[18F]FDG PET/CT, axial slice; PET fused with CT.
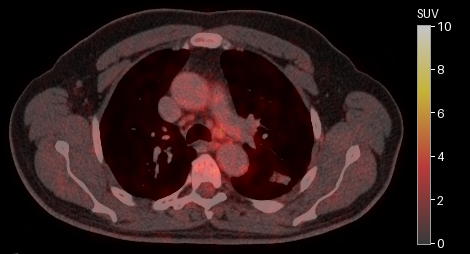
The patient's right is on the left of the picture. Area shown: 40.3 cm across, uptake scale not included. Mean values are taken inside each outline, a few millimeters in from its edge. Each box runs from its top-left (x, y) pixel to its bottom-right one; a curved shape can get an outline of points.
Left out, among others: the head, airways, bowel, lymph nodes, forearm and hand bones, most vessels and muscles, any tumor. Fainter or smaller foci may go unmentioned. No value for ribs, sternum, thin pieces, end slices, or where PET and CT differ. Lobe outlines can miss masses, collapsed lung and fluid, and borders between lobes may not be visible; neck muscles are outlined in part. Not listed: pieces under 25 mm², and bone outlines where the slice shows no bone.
The slice passes through the chest.
[{"structure": "lower lobe of the left lung", "location": "(231, 159) to (294, 198)", "uptake": "mean SUV 1.1"}, {"structure": "upper lobe of the left lung", "location": "(221, 50) to (311, 181)", "uptake": "mean SUV 0.6"}, {"structure": "upper lobe of the right lung", "location": "(100, 50) to (194, 198)", "uptake": "mean SUV 0.6"}, {"structure": "aorta", "location": "(172, 73) to (210, 109) and (217, 142) to (248, 175)", "uptake": "mean SUV 1.8"}, {"structure": "pulmonary artery", "location": "(214, 92) to (248, 140)"}, {"structure": "left paraspinal muscles", "location": "(214, 203) to (240, 222)", "uptake": "mean SUV 0.8"}, {"structure": "right paraspinal muscles", "location": "(172, 204) to (204, 223)", "uptake": "mean SUV 0.9"}, {"structure": "left scapula", "location": "outline (352, 146) (357, 146) (359, 155) (346, 167) (336, 189) (316, 205) (313, 218) (303, 219) (294, 224) (293, 220) (296, 217) (309, 210) (335, 187) (345, 164) (346, 153)"}, {"structure": "right scapula", "location": "outline (58, 141) (68, 145) (70, 171) (97, 201) (115, 213) (115, 220) (105, 212) (92, 209) (91, 197) (70, 175) (65, 157) (56, 149)"}, {"structure": "sternum", "location": "(190, 33) to (222, 47)"}, {"structure": "vertebrae (parts of two levels)", "location": "(174, 155) to (225, 209) and (206, 210) to (211, 217)", "uptake": "mean SUV 3.1"}, {"structure": "right ribs", "location": "(94, 119) to (102, 161) and (155, 177) to (189, 208) and (112, 189) to (134, 205)"}, {"structure": "left ribs", "location": "(311, 110) to (319, 137) and (300, 169) to (314, 191) and (251, 199) to (280, 211)"}]
There is a focus of increased uptake in the chest, near the midline, next to the pulmonary artery (SUV up to 4.7 here), at (215, 126) to (223, 139).